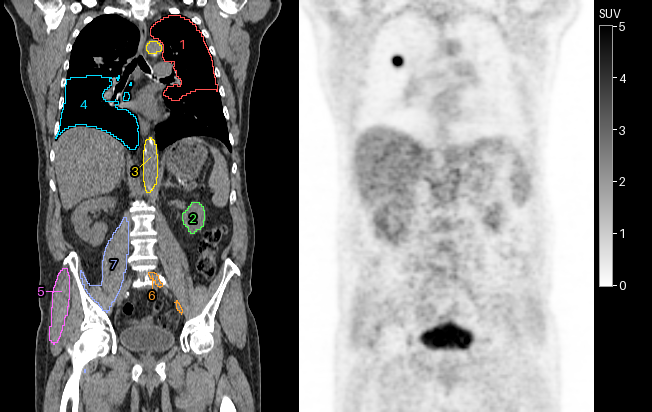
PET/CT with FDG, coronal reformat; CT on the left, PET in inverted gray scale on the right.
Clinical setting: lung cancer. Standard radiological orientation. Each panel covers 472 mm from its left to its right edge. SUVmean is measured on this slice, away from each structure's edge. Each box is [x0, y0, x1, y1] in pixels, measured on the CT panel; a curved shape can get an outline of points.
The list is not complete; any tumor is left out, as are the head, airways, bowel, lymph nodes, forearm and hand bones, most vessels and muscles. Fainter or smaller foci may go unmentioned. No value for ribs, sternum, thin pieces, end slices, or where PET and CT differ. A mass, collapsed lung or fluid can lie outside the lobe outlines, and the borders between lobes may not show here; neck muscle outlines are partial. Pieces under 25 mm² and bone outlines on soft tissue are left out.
The plane lies in the middle of the trunk.
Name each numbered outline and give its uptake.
1: left upper lobe, SUVmean about 0.4
2: left kidney, SUVmean about 2.0
3: aorta, SUVmean about 2.0
4: right lower lobe, SUVmean about 0.4
5: right gluteus medius, SUVmean about 1.2
6: left iliac vein
7: right iliopsoas, SUVmean about 1.1
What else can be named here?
Left adrenal gland: [164, 176, 177, 186]
Right adrenal gland: [117, 167, 125, 186]
Urinary bladder: [120, 324, 173, 351]; peak over SUV 5, where the scale ends
Right kidney: [71, 197, 114, 244]; SUVmean about 2.2
Liver: [54, 127, 123, 209]; SUVmean about 2.1
Left lower lobe: [155, 90, 229, 149]; SUVmean about 0.4
Right upper lobe: [66, 15, 139, 78]; SUVmean about 0.4
Pancreas: [185, 185, 193, 188]
Spleen: [208, 144, 229, 207] and [182, 137, 205, 143]; SUVmean about 1.6
Stomach: [166, 140, 206, 179]; SUVmean about 1.4
Left atrium: [131, 90, 156, 115]; SUVmean about 1.5
Left iliac artery: [158, 273, 170, 287]
Right iliac vein: outline 129,277 130,280 128,287 126,288 126,291 118,304 117,300 121,287 124,284 124,281 126,281
Pulmonary artery: [155, 66, 170, 76]; SUVmean about 1.6
Left gluteus medius: [229, 277, 243, 329]; SUVmean about 1.1
Left gluteus minimus: [218, 288, 232, 334]; SUVmean about 0.9
Right gluteus minimus: [66, 281, 81, 332]; SUVmean about 1.0
Left iliopsoas: outline 159,217 162,217 184,255 193,288 200,285 205,287 208,285 219,268 221,266 222,268 219,286 201,307 198,314 191,317 183,314 183,309 174,295 164,271 163,253 160,246 161,234 158,226 and [207, 343, 223, 374]; SUVmean about 0.9
Left ilium and acetabulum: outline 226,258 231,260 239,272 238,274 233,272 225,283 213,316 212,329 197,330 190,340 189,338 187,339 187,347 189,349 183,351 180,344 183,326 190,318 201,314 206,303 220,286; SUVmean about 1.0
Left pubic bone: [155, 361, 165, 381]; SUVmean about 1.2
Right ilium and acetabulum: outline 71,251 76,253 76,269 83,289 105,313 111,324 111,329 114,331 114,353 112,353 112,345 107,342 102,334 84,332 82,329 84,307 82,306 80,288 77,286 69,264 63,263 63,260; SUVmean about 1.1
Right pubic bone: [132, 363, 140, 381]; SUVmean about 1.1
Left clavicle: [184, 0, 191, 3]
Right clavicle: [82, 0, 95, 6]
Left femur: [190, 330, 212, 355] and [220, 397, 235, 411]; SUVmean about 0.6
Right femur: [60, 330, 108, 411]; SUVmean about 0.6
Left humerus: [217, 0, 246, 14]; SUVmean about 0.4
Right humerus: [35, 0, 61, 14]; SUVmean about 0.4
Left scapula: [197, 0, 205, 5] and [220, 11, 227, 16]
Right scapula: [44, 4, 65, 31] and [70, 2, 80, 12]; SUVmean about 0.9
Vertebrae (parts of six levels): [121, 0, 154, 10] and [131, 9, 146, 20] and [133, 200, 149, 211] and [130, 215, 155, 235] and [131, 240, 153, 259] and [133, 266, 153, 271] and [133, 275, 147, 286]; SUVmean about 1.6
Right ribs: [104, 7, 129, 14] and [84, 17, 91, 23] and [73, 30, 78, 36] and [66, 43, 70, 51] and [63, 60, 68, 68] and [61, 79, 64, 87] and [59, 97, 62, 109] and [54, 122, 58, 134] and [51, 150, 53, 160] and [49, 180, 54, 190]
Left ribs: [169, 9, 178, 14] and [192, 17, 200, 23] and [202, 30, 207, 36] and [209, 47, 215, 55] and [215, 69, 218, 76] and [219, 86, 223, 96] and [223, 107, 228, 119] and [229, 135, 232, 143] and [232, 163, 235, 171] and [230, 191, 234, 203]
A focus of increased uptake lies in the right lung field, in or next to the right upper lobe, at [93, 56, 103, 66]; peak over SUV 5, where the scale ends.